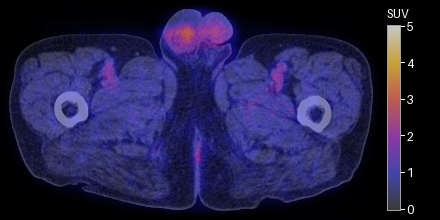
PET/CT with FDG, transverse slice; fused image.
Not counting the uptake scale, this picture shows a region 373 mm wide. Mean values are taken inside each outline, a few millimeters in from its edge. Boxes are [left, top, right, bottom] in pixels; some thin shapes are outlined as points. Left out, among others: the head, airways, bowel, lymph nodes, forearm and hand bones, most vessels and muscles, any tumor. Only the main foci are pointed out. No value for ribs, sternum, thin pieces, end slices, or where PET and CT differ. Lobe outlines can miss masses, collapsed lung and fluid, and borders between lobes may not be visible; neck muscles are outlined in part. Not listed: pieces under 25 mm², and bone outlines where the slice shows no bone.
Upper thighs.
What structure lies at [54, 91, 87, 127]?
Right femur, SUVmean about 0.7.
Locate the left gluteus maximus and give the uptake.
At [238, 146, 333, 193]; SUVmean about 0.7.
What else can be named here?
Left femur: [297, 95, 330, 131]; SUVmean about 0.8
Right gluteus maximus: [51, 145, 165, 194]; SUVmean about 0.6